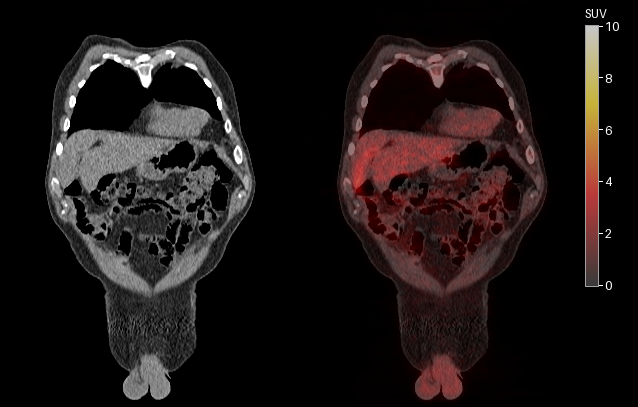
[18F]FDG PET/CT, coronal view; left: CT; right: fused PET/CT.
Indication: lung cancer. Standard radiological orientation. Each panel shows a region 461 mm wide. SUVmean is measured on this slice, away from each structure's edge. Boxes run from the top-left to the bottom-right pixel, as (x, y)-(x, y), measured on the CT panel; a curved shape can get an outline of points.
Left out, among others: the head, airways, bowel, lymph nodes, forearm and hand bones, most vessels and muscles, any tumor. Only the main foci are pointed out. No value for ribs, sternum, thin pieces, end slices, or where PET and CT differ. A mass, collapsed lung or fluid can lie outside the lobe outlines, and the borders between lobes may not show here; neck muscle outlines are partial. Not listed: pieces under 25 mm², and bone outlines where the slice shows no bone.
The plane lies in the front part of the trunk.
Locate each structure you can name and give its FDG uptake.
Structures:
Liver: (59, 129)-(175, 192); SUVmean 2.2
Right middle lobe: (68, 98)-(146, 130); SUVmean 0.4
Left upper lobe: (149, 64)-(220, 119); SUVmean 0.3
Right upper lobe: (77, 60)-(150, 102); SUVmean 0.3
Stomach: (135, 139)-(198, 179); SUVmean 0.6
Myocardium: (184, 107)-(208, 127)
Right ventricle: (146, 103)-(199, 136); SUVmean 1.4
Sternum: (134, 54)-(152, 85)
Right ribs: (103, 54)-(113, 57) and (90, 64)-(97, 70) and (77, 81)-(83, 87) and (70, 96)-(75, 106) and (63, 118)-(69, 130) and (56, 143)-(61, 153) and (51, 178)-(53, 183)
Left ribs: (185, 64)-(196, 70) and (204, 79)-(210, 87) and (217, 98)-(220, 108) and (225, 120)-(230, 132) and (234, 144)-(241, 160)